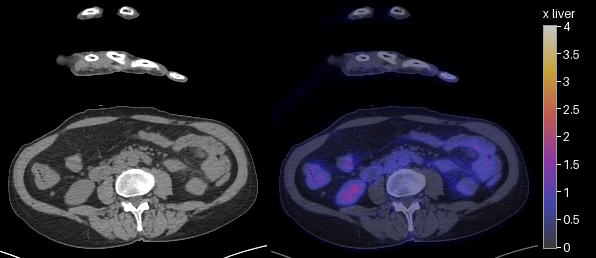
[18F]FDG PET/CT, axial slice; CT on the left, PET fused with CT on the right.
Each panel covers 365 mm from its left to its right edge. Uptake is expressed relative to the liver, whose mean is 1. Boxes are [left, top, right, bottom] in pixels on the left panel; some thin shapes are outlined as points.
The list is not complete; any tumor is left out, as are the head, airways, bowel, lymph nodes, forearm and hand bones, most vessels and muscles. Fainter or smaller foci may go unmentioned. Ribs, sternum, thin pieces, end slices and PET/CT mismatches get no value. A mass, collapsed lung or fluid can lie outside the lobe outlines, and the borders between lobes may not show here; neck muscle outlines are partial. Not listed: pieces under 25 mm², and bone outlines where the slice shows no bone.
Abdomen.
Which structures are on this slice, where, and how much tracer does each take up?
[{"structure": "right kidney", "location": "[63, 179, 94, 205]", "uptake": "mean uptake 1.2 times the liver's"}, {"structure": "aorta", "location": "[127, 156, 138, 166]"}, {"structure": "inferior vena cava", "location": "[115, 163, 125, 170]"}, {"structure": "left deep back muscles", "location": "[143, 206, 183, 234]", "uptake": "mean uptake 0.2 times the liver's"}, {"structure": "right deep back muscles", "location": "[93, 213, 135, 237]", "uptake": "mean uptake 0.2 times the liver's"}, {"structure": "left psoas", "location": "[154, 170, 171, 197]", "uptake": "mean uptake 0.2 times the liver's"}, {"structure": "right psoas", "location": "[97, 178, 113, 203]", "uptake": "mean uptake 0.2 times the liver's"}, {"structure": "vertebra", "location": "[115, 169, 152, 197] and outline 124,203 130,204 135,209 141,204 147,203 148,208 140,213 140,229 137,228 138,223 136,216 133,212 125,210", "uptake": "mean uptake 0.5 times the liver's"}]